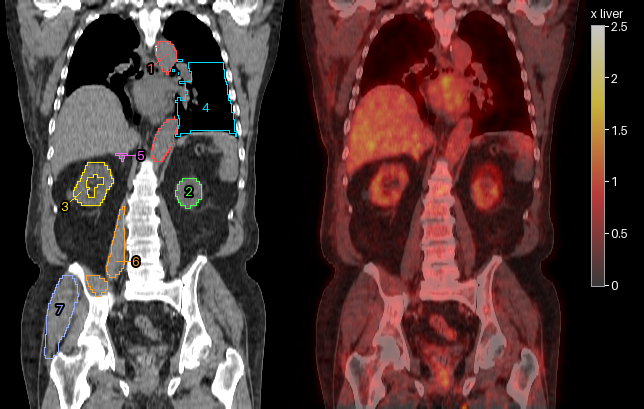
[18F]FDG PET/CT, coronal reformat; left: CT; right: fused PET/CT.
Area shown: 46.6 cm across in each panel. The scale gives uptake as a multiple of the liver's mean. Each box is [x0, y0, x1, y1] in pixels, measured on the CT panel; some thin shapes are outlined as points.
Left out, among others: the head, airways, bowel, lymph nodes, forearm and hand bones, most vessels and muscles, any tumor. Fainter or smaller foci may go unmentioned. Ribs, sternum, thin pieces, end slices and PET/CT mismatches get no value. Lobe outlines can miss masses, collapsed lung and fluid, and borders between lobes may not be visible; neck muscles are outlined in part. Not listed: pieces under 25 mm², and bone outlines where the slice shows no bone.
The plane lies in the middle of the trunk.
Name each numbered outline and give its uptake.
1: aorta, mean uptake 0.8 times the liver's
2: left kidney, mean uptake 0.9 times the liver's
3: right kidney, mean uptake 1.0 times the liver's
4: left lower lobe, mean uptake 0.3 times the liver's
5: right adrenal gland
6: right iliopsoas, mean uptake 0.5 times the liver's
7: right gluteus medius, mean uptake 0.4 times the liver's
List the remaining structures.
Liver: [51, 84, 136, 174]; mean uptake on this slice 1.0 times the whole liver's mean
Right lower lobe: outline 110,62 118,62 118,65 115,65 114,68 126,78 123,86 124,93 129,100 127,108 130,115 125,115 121,100 117,94 111,90 110,86 104,86 103,83 82,83 81,86 76,86 71,93 67,93 67,81 70,78 75,78 76,75 83,75 84,72 90,72 91,69 96,69 97,66 109,66 and [134, 116, 138, 121] and [137, 72, 141, 77] and [136, 59, 138, 65]; mean uptake 0.5 times the liver's
Left upper lobe: [164, 12, 221, 61]; mean uptake 0.3 times the liver's
Right upper lobe: [68, 16, 139, 77]; mean uptake 0.3 times the liver's
Spleen: [213, 131, 237, 180] and [178, 137, 186, 143]; mean uptake 0.6 times the liver's
Left atrium: [135, 81, 164, 111]; mean uptake 1.0 times the liver's
Inferior vena cava: [132, 131, 138, 139]
Portal and splenic vein: [209, 150, 213, 152]
Pulmonary artery: [180, 66, 190, 77]
Left gluteus medius: [199, 265, 242, 346]; mean uptake 0.4 times the liver's
Left gluteus minimus: [203, 312, 223, 346]; mean uptake 0.4 times the liver's
Right gluteus minimus: [59, 303, 86, 352]; mean uptake 0.5 times the liver's
Left psoas: [159, 203, 179, 268]; mean uptake 0.4 times the liver's
Left ilium and acetabulum: [179, 256, 210, 374]; mean uptake 0.4 times the liver's
Left inferior pubic (ischiopubic) ramus and ischium: [167, 378, 179, 396]
Right ilium and acetabulum: outline 74,262 80,265 85,283 92,296 107,297 107,314 104,327 113,353 114,367 102,367 105,356 96,346 79,346 78,340 84,330 86,318 89,314 89,303 81,281 69,271 70,265 73,265; mean uptake 0.5 times the liver's
Right inferior pubic (ischiopubic) ramus and ischium: [119, 381, 128, 396]
Sacrum: [125, 281, 182, 308]; mean uptake 0.7 times the liver's
Left clavicle: [197, 0, 206, 2]
Left femur: [212, 350, 242, 408] and [193, 343, 209, 361]; mean uptake 0.3 times the liver's
Right femur: [51, 340, 104, 408]; mean uptake 0.4 times the liver's
Left humerus: [232, 0, 257, 15]; mean uptake 0.2 times the liver's
Right humerus: [34, 0, 59, 11]; mean uptake 0.3 times the liver's
Left scapula: [213, 0, 248, 24]; mean uptake 0.4 times the liver's
Right scapula: [45, 0, 80, 18]; mean uptake 0.5 times the liver's
Vertebrae (parts of 10 levels): [129, 0, 143, 5] and [157, 0, 172, 5] and [142, 9, 146, 11] and [139, 9, 160, 27] and [143, 28, 157, 40] and [147, 41, 152, 46] and [137, 162, 155, 180] and [131, 181, 157, 199] and [126, 200, 156, 221] and [127, 222, 158, 243] and [127, 240, 159, 264] and [128, 265, 163, 283]; mean uptake 0.8 times the liver's
Right ribs: [111, 0, 127, 5] and [130, 12, 138, 18] and [86, 16, 97, 21] and [75, 31, 81, 40] and [67, 47, 72, 58] and [62, 69, 66, 77] and [57, 87, 63, 96] and [54, 100, 59, 108] and [49, 122, 54, 133] and [48, 147, 53, 158] and [48, 175, 51, 183] and [54, 206, 56, 211]
Left ribs: [173, 0, 181, 5] and [162, 9, 170, 18] and [198, 16, 209, 24] and [213, 31, 219, 40] and [221, 50, 226, 61] and [226, 72, 231, 80] and [229, 91, 234, 99] and [233, 106, 239, 115] and [236, 125, 240, 133] and [240, 150, 244, 158] and [239, 181, 243, 186] and [228, 209, 232, 218]